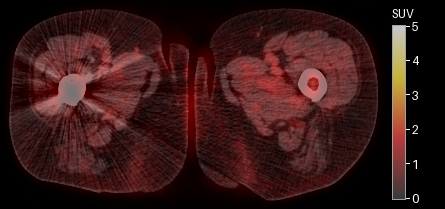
18F-FDG PET/CT, transverse slice; PET fused with CT.
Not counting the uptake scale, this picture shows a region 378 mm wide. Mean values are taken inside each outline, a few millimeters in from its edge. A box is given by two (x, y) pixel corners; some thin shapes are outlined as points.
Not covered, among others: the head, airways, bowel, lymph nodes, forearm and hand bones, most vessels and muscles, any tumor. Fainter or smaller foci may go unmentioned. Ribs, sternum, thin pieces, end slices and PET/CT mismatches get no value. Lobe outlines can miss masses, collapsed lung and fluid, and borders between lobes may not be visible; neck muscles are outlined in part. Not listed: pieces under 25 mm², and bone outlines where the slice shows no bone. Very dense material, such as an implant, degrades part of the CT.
Upper thighs.
| Structure | Location | Uptake |
|---|---|---|
| right gluteus maximus | (63, 131)-(101, 171) | SUVmean 0.6 |
| left femur | (298, 68)-(326, 101) | SUVmean 1.2 |
| right femur | (57, 74)-(86, 105) | SUVmean 0.4 |